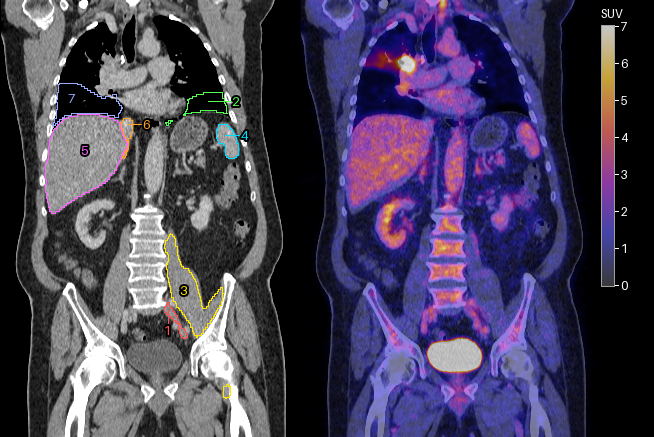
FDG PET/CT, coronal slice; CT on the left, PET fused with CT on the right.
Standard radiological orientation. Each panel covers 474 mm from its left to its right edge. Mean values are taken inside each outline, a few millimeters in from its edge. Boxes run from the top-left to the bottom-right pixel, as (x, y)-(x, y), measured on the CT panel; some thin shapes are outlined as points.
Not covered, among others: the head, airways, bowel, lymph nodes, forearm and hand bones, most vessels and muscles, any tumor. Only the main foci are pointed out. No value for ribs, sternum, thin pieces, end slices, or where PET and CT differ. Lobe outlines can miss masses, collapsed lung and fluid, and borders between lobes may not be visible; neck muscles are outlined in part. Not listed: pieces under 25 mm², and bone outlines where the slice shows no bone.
The plane lies in the middle of the trunk.
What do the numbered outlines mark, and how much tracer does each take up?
1: left iliac vein, SUVmean about 2.6
2: left lower lobe, SUVmean about 0.5
3: left iliopsoas, SUVmean about 1.2
4: spleen, SUVmean about 2.9
5: liver, SUVmean about 3.3
6: inferior vena cava, SUVmean about 2.8
7: right lower lobe, SUVmean about 0.8
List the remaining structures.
Left adrenal gland: (173, 159)-(187, 177)
Right adrenal gland: (112, 167)-(125, 183)
Urinary bladder: (127, 339)-(181, 372); peak over SUV 7, where the scale ends
Left kidney: (190, 195)-(212, 228)
Right kidney: (75, 199)-(114, 248); SUVmean about 3.9
Right middle lobe: (59, 73)-(98, 93)
Left upper lobe: (154, 17)-(221, 98); SUVmean about 0.7
Right upper lobe: (68, 23)-(116, 59) and (62, 66)-(98, 80); SUVmean about 1.2
Pancreas: (194, 156)-(205, 168); SUVmean about 2.8
Stomach: (169, 116)-(207, 153); SUVmean about 1.0
Myocardium: (171, 101)-(177, 112)
Left atrium: (126, 86)-(168, 113); SUVmean about 2.6
Aorta: (143, 131)-(163, 192) and (138, 39)-(158, 55); SUVmean about 3.2
Left iliac artery: (184, 324)-(189, 333) and (169, 298)-(174, 303)
Right iliac artery: (121, 309)-(127, 333)
Right iliac vein: (127, 308)-(131, 320)
Portal and splenic vein: (196, 150)-(202, 155)
Pulmonary artery: (106, 68)-(145, 87) and (148, 58)-(172, 78); SUVmean about 2.4
Left gluteus medius: (234, 287)-(255, 352); SUVmean about 1.1
Right gluteus medius: (51, 296)-(69, 365); SUVmean about 0.9
Left gluteus minimus: (226, 306)-(244, 355); SUVmean about 1.1
Right gluteus minimus: (70, 309)-(83, 359); SUVmean about 1.0
Right iliopsoas: outline (124, 229) (127, 229) (128, 238) (126, 295) (116, 323) (116, 329) (114, 330) (114, 337) (109, 338) (91, 322) (85, 314) (81, 302) (94, 315) (101, 315) (104, 312) (104, 287) (110, 266) (115, 260) (120, 236) and (89, 398)-(91, 402); SUVmean about 1.2
Left ilium and acetabulum: outline (226, 272) (235, 280) (225, 315) (224, 331) (222, 332) (225, 348) (222, 352) (208, 353) (203, 356) (203, 359) (200, 357) (196, 362) (197, 372) (192, 374) (190, 372) (190, 351) (193, 343) (208, 329) (209, 324) (222, 305) (223, 294) (225, 293) (223, 276); SUVmean about 2.0
Left pubic bone: (164, 383)-(177, 398); SUVmean about 2.1
Right ilium and acetabulum: outline (67, 283) (72, 283) (76, 299) (90, 322) (106, 338) (116, 343) (123, 358) (124, 378) (121, 378) (118, 366) (112, 365) (107, 359) (101, 359) (100, 357) (89, 359) (85, 355) (87, 339) (84, 335) (82, 324) (71, 307) (67, 296) (63, 293); SUVmean about 1.9
Right pubic bone: (141, 384)-(153, 400); SUVmean about 1.9
Right clavicle: (79, 0)-(86, 8)
Left femur: outline (211, 351) (222, 351) (227, 354) (232, 364) (231, 378) (235, 384) (238, 402) (246, 414) (250, 436) (231, 436) (229, 383) (224, 378) (213, 374) (204, 376) (201, 370) (203, 354); SUVmean about 0.8
Right femur: (64, 354)-(114, 436); SUVmean about 0.9
Left humerus: (213, 0)-(222, 3)
Right humerus: (22, 0)-(53, 25); SUVmean about 0.9
Right scapula: (60, 0)-(67, 10) and (39, 19)-(51, 29)
Vertebrae (parts of six levels): (126, 0)-(138, 7) and (136, 204)-(156, 211) and (131, 216)-(163, 233) and (129, 238)-(164, 256) and (127, 263)-(164, 280) and (129, 287)-(165, 307); SUVmean about 3.9
Right ribs: (86, 23)-(97, 29) and (68, 38)-(75, 46) and (59, 58)-(64, 65) and (53, 75)-(59, 85) and (51, 96)-(55, 104) and (49, 111)-(55, 119) and (47, 126)-(50, 136) and (42, 150)-(46, 160) and (40, 176)-(43, 185) and (42, 206)-(45, 215)
Left ribs: (169, 15)-(180, 22) and (190, 28)-(198, 33) and (204, 43)-(210, 50) and (211, 58)-(217, 65) and (218, 75)-(224, 83) and (225, 92)-(230, 102) and (229, 111)-(236, 123) and (240, 137)-(245, 145) and (246, 161)-(249, 172) and (251, 191)-(254, 200)
Increased uptake in or close to the right kidney lies at (84, 204)-(93, 224) and (92, 236)-(97, 239); highest among them: peak SUV 6.3 in this picture.
There is a focus of increased uptake in the chest, right of the midline, next to the right upper lobe (peak over SUV 7, where the scale ends), at (93, 54)-(115, 74). Focal uptake in the lower neck, left of the midline, next to the spine, at (139, 0)-(145, 8): peak SUV 6.7 in this picture. A focus of increased uptake lies in the chest, right of the midline, next to the pulmonary artery and the right middle lobe, at (99, 84)-(105, 89); peak SUV 4.7 in this picture. A focus of increased uptake lies in the right lung field, at (81, 56)-(85, 63); peak SUV 4.5 in this picture.